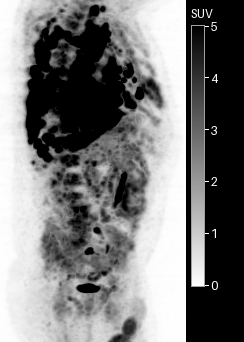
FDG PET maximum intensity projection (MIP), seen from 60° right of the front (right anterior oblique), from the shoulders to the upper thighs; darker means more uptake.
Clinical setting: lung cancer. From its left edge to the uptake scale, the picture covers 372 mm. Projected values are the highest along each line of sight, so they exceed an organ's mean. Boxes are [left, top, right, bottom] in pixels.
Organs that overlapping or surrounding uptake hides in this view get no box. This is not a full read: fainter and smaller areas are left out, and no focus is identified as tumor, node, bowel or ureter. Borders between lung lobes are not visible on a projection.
Left kidney, [76, 146, 112, 200], peak above SUV 5, the top of the scale. The right kidney is at [44, 158, 80, 210], peak above SUV 5, the top of the scale. Urinary bladder [75, 269, 115, 294]: peak above SUV 5, the top of the scale.
An area of increased uptake lies at the levels from the chest down to the abdomen, covering [24, 4, 137, 158]; peak above SUV 5, the top of the scale. Increased uptake in the chest, left of the midline covers [137, 77, 163, 108] (peak above SUV 5, the top of the scale). There is a focus of increased uptake in the region below the hip bones, left of the midline (peak SUV 4.9 in this picture), at [110, 334, 123, 341]. Focal uptake in the region below the hip bones, near the midline, at [123, 322, 134, 335]: peak SUV 4.4 in this picture.
Further increased uptake at [119, 181, 138, 213], [69, 200, 89, 219], [84, 247, 94, 255], [100, 211, 109, 222], [92, 226, 101, 234] and [85, 176, 92, 186] (highest among them: peak above SUV 5, the top of the scale) lies outside the named organs, though on this projection it may overlap them.